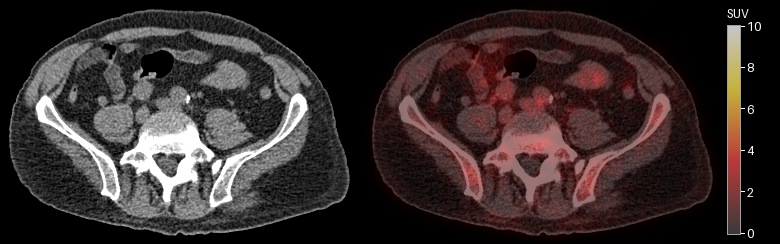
FDG PET/CT, axial view; left: CT; right: fused PET/CT.
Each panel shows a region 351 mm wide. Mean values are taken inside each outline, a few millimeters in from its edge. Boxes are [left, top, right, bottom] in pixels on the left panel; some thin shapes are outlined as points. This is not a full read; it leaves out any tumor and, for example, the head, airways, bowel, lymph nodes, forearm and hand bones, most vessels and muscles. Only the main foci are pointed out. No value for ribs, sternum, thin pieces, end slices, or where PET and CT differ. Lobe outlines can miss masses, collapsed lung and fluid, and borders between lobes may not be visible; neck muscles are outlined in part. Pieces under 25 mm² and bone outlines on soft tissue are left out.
The slice passes through the pelvis.
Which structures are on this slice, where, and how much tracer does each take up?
The left common iliac artery is at [171, 87, 190, 106], SUVmean about 1.8. The right iliac artery is at [133, 82, 152, 100], SUVmean about 2.0. Left common iliac vein: [156, 98, 181, 110]. Right common iliac vein at [136, 107, 148, 123]. Left deep back muscles, [174, 184, 205, 217], SUVmean about 0.9. Right deep back muscles [123, 175, 161, 215]: SUVmean about 0.7. Left gluteus maximus: [236, 191, 261, 206]. Left gluteus medius outline 302,119 307,122 307,132 298,154 247,189 237,190 236,179 243,165 284,141: SUVmean about 0.7. The right gluteus medius is at outline 43,125 75,142 90,156 98,170 99,183 92,183 67,154 43,135, SUVmean about 0.8. Left psoas [205, 108, 242, 146]: SUVmean about 0.9. Left iliacus at [234, 142, 261, 154] and [279, 114, 284, 127]. Right psoas [94, 105, 132, 140]: SUVmean about 1.0. Right iliacus at [69, 122, 98, 144]. Left ilium, outline 296,93 301,94 305,101 305,110 298,123 284,138 243,161 233,176 230,200 211,206 209,196 226,159 272,141 282,129 291,98, SUVmean about 2.0. Right ilium outline 43,94 47,94 59,118 71,130 113,162 119,187 116,201 102,194 99,165 88,151 56,127 39,120 36,105: SUVmean about 1.7. Sacrum: [213, 159, 221, 174]. The vertebra is at outline 188,127 195,128 199,141 213,155 210,160 196,160 189,164 188,172 196,180 174,184 165,201 162,182 147,166 139,172 135,164 120,161 126,151 139,144 143,133 151,136 175,134, SUVmean about 1.9.